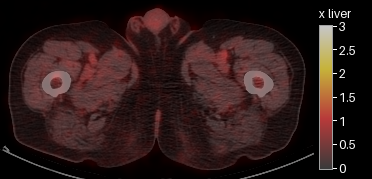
18F-FDG PET/CT, axial slice; PET fused with CT.
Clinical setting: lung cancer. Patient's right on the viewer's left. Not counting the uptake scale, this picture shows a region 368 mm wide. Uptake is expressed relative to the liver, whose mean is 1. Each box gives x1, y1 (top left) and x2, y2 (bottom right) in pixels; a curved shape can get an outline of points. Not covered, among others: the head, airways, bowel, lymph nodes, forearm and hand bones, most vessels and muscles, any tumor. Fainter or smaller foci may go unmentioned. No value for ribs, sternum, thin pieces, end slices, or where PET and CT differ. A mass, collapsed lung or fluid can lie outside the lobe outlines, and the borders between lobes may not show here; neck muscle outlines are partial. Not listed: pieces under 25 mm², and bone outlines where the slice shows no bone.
Level of the upper thighs, below the pelvic bones.
Structures:
Left gluteus maximus: x1=213 y1=108 x2=262 y2=149; mean uptake 0.2 times the liver's
Right gluteus maximus: x1=48 y1=110 x2=100 y2=148; mean uptake 0.2 times the liver's
Left femur: x1=244 y1=70 x2=272 y2=96; mean uptake 0.3 times the liver's
Right femur: x1=42 y1=70 x2=70 y2=96; mean uptake 0.3 times the liver's